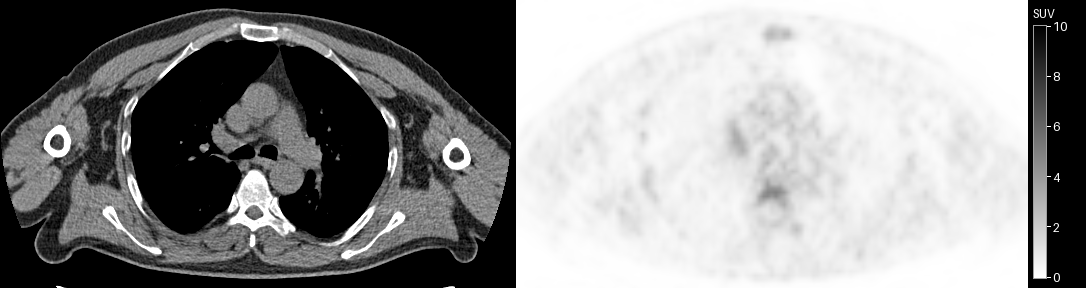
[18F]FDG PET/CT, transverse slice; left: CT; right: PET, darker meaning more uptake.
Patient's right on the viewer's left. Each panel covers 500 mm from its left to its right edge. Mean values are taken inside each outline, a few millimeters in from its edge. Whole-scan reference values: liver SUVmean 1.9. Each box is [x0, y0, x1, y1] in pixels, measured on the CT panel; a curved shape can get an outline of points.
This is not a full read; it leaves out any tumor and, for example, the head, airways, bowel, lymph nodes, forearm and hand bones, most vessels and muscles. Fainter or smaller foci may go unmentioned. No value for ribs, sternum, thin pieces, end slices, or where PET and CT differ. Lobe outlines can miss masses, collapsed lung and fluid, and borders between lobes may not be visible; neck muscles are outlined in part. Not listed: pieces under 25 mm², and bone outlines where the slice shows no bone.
Thoracic level.
Left lower lobe [280, 171, 368, 236]: SUVmean 0.7, well below the liver. Right lower lobe [147, 169, 239, 233]: SUVmean 0.5, well below the liver. Left upper lobe, [281, 46, 388, 201], SUVmean 0.4, well below the liver. Right upper lobe, [132, 42, 276, 199], SUVmean 0.5, well below the liver. The aorta is at [241, 83, 277, 118] and [269, 160, 303, 194], SUVmean 1.4, below the liver. Pulmonary artery [268, 105, 316, 167]: SUVmean 1.3, below the liver. The left deep back muscles are at [258, 228, 291, 255], SUVmean 0.7. Right deep back muscles, [211, 226, 247, 251], SUVmean 0.8. The left humerus is at [443, 138, 469, 169], SUVmean 0.8. Right humerus [44, 125, 70, 156]: SUVmean 0.9. Left scapula at outline 396,212 403,214 403,219 399,224 379,235 366,249 346,258 342,256 347,250 358,250 370,243 386,227. Right scapula: outline 107,206 114,210 120,223 138,242 148,247 156,247 159,252 151,252 116,227 103,213. Sternum: [241, 24, 277, 41]. Vertebrae (parts of two levels), outline 251,171 259,172 267,182 271,194 268,211 285,226 285,235 280,235 268,224 253,230 242,222 224,227 240,210 238,189 and [249, 234, 254, 245], SUVmean 3.3. Right ribs: [158, 43, 196, 79] and [124, 97, 137, 118] and [121, 132, 130, 154] and [127, 175, 146, 216] and [228, 196, 236, 212]. The left ribs are at [335, 59, 359, 84] and [381, 108, 394, 128] and [388, 149, 396, 176] and [272, 198, 294, 231] and outline 371,208 373,210 370,218 353,235 339,244 321,244 342,239 349,228.
Focal uptake in the chest, right of the midline, at [216, 127, 229, 153]: peak SUV 3.3 in this picture.